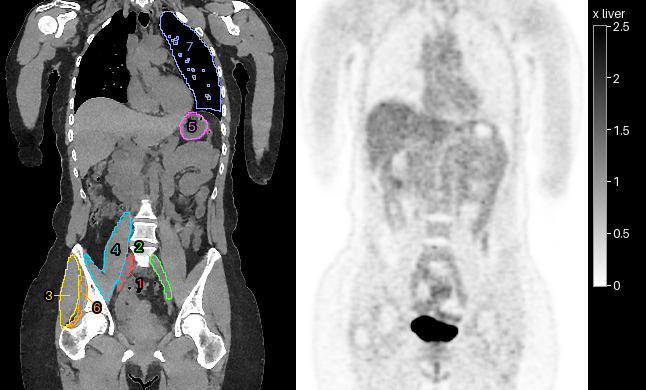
18F-FDG PET/CT, coronal view; left: CT; right: PET, darker meaning more uptake.
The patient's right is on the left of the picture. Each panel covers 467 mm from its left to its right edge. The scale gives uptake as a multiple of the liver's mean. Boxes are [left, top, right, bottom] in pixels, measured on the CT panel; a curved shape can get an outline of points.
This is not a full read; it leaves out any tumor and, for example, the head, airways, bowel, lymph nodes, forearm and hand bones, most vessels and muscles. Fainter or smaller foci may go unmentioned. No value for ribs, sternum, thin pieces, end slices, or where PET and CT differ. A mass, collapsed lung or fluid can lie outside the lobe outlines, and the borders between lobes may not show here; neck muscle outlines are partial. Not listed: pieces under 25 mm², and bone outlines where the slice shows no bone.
The plane lies in the middle of the trunk.
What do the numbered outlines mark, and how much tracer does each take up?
1: right iliac vein, mean uptake 0.8 times the liver's
2: left iliac vein, mean uptake 0.8 times the liver's
3: right gluteus medius, mean uptake 0.3 times the liver's
4: right iliopsoas, mean uptake 0.3 times the liver's
5: stomach, mean uptake 0.4 times the liver's
6: right gluteus minimus, mean uptake 0.4 times the liver's
7: left upper lobe, mean uptake 0.2 times the liver's
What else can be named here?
Urinary bladder: [149, 325, 165, 339] and [119, 321, 133, 336]; peak above 2.5 times the liver's mean, the top of the scale
Liver: [74, 97, 183, 175]; mean uptake on this slice 1.0 times the whole liver's mean
Left lower lobe: [207, 109, 220, 118]
Right lower lobe: [74, 105, 78, 109]
Right middle lobe: [74, 72, 127, 106]; mean uptake 0.2 times the liver's
Right upper lobe: [79, 10, 134, 74]; mean uptake 0.2 times the liver's
Pancreas: [121, 150, 143, 175] and [161, 135, 178, 153]; mean uptake 0.8 times the liver's
Myocardium: outline 168,75 180,77 191,91 193,104 185,113 171,114 163,110 159,105 160,100 166,107 177,111 187,104 188,99 183,87 177,80 167,79 166,76
Left atrium: [156, 92, 158, 96]
Right atrium: [126, 77, 155, 110]; mean uptake 0.8 times the liver's
Left ventricle: [153, 77, 187, 110]; mean uptake 0.8 times the liver's
Aorta: [134, 36, 161, 85] and [149, 166, 158, 203]; mean uptake 0.8 times the liver's
Inferior vena cava: [131, 171, 143, 194]
Portal and splenic vein: [123, 135, 133, 149]
Pulmonary artery: [149, 49, 166, 64]; mean uptake 0.9 times the liver's
Left gluteus maximus: [213, 381, 216, 389]
Right gluteus maximus: [65, 369, 72, 385]
Left gluteus medius: [208, 260, 227, 331]; mean uptake 0.3 times the liver's
Left gluteus minimus: [202, 281, 215, 330]; mean uptake 0.3 times the liver's
Left iliopsoas: [159, 216, 204, 301]; mean uptake 0.3 times the liver's
Left ilium and acetabulum: outline 210,247 216,250 219,256 212,262 202,286 200,304 203,313 201,316 190,315 185,320 182,320 179,324 180,334 175,335 175,321 178,318 184,300 205,268 206,254; mean uptake 0.4 times the liver's
Left pubic bone: [154, 350, 165, 361]
Right ilium and acetabulum: outline 76,244 81,246 86,268 97,286 111,317 111,323 113,324 111,334 109,333 109,325 106,324 101,316 86,314 87,312 84,309 86,308 88,284 82,265 72,251 73,246; mean uptake 0.4 times the liver's
Right pubic bone: [121, 350, 132, 361]
Right clavicle: [54, 0, 78, 9]; mean uptake 0.5 times the liver's
Left femur: [183, 315, 225, 368]; mean uptake 0.4 times the liver's
Right femur: [59, 311, 106, 359]; mean uptake 0.3 times the liver's
Right humerus: [38, 12, 56, 33]; mean uptake 0.5 times the liver's
Left scapula: [221, 15, 239, 34] and [233, 0, 246, 10]; mean uptake 0.5 times the liver's
Right scapula: [54, 7, 75, 36] and [37, 2, 52, 10]; mean uptake 0.5 times the liver's
Vertebrae (parts of four levels): [135, 0, 147, 8] and [136, 200, 155, 218] and [130, 222, 157, 241] and [130, 246, 155, 265]; mean uptake 0.6 times the liver's
Right ribs: [101, 17, 110, 26] and [87, 34, 93, 43] and [76, 56, 80, 65] and [72, 77, 75, 88] and [70, 97, 72, 108] and [70, 114, 72, 124] and [68, 130, 71, 140] and [71, 149, 75, 159] and [73, 167, 77, 175] and [79, 189, 85, 196]
Left ribs: [175, 11, 186, 20] and [195, 27, 202, 35] and [210, 47, 214, 54] and [217, 66, 221, 75] and [222, 86, 224, 95] and [222, 104, 224, 114] and [221, 122, 224, 134] and [222, 142, 226, 153] and [220, 164, 223, 173] and [211, 187, 216, 196]
Increased uptake in or close to the urinary bladder lies at [115, 315, 161, 340]; peak above 2.5 times the liver's mean, the top of the scale. The bladder's area of uptake on PET is larger than its outline on the CT.